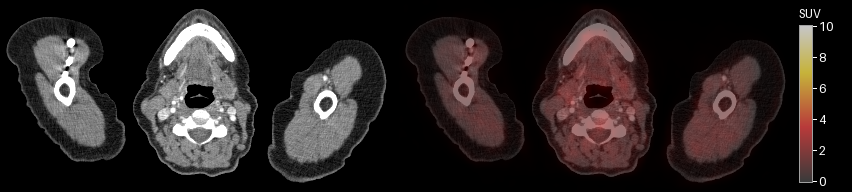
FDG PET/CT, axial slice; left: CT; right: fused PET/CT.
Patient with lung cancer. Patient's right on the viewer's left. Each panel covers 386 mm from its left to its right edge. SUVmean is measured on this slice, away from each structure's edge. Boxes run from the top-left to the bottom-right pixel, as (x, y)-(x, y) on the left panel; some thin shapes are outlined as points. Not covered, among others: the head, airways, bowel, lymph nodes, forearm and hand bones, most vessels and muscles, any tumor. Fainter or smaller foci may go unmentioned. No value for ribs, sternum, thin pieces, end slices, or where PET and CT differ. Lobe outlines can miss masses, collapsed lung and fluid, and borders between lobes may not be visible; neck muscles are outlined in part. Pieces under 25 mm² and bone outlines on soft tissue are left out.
Level of the middle cervical spine.
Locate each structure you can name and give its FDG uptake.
On this slice:
- Left humerus: (314, 89)-(336, 119); mean SUV 0.9
- Right humerus: (54, 71)-(74, 105); mean SUV 1.0
- Cervical vertebrae (parts of two levels): (194, 110)-(208, 117) and outline (181, 116) (189, 116) (200, 126) (209, 118) (217, 119) (219, 116) (214, 126) (225, 127) (225, 134) (215, 135) (200, 145) (210, 137) (212, 129) (203, 126) (187, 128) (186, 134) (194, 143) (185, 135) (174, 131) (177, 124) (183, 126) (186, 123)